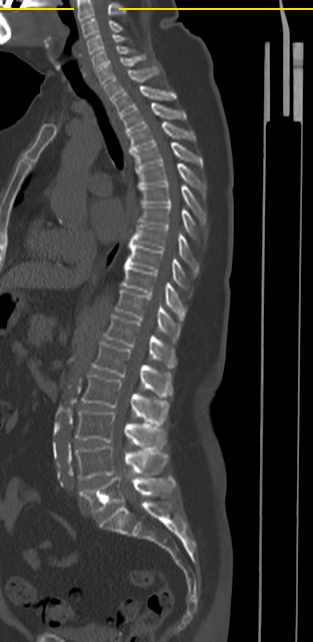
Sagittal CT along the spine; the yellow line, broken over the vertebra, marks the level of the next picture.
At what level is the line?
The line crosses the C2 vertebral body.
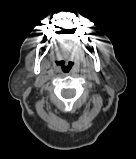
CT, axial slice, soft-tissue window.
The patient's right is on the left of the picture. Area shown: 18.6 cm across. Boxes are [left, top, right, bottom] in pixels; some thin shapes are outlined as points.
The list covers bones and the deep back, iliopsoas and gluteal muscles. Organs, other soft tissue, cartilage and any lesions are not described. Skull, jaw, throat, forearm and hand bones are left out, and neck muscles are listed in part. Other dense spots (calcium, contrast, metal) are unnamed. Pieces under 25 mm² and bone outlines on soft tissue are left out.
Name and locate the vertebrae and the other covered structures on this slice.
On this slice:
- C2 vertebra: [53, 76, 84, 111]